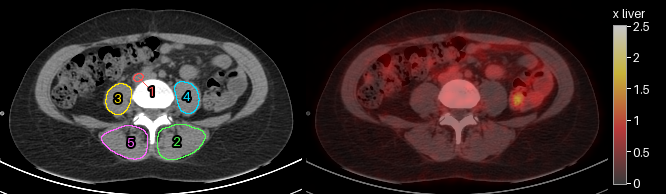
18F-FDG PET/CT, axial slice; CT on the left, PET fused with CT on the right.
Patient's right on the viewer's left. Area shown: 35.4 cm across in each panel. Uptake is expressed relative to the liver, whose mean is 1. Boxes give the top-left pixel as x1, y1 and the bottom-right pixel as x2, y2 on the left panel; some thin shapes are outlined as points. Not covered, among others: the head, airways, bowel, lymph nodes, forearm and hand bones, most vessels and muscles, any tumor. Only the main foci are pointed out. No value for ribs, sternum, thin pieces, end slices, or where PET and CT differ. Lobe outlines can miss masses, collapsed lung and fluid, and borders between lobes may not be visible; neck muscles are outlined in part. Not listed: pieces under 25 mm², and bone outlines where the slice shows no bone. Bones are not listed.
Abdomen.
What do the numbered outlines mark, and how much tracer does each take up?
1: right common iliac vein
2: left deep back muscles, mean uptake 0.3 times the liver's
3: right psoas, mean uptake 0.3 times the liver's
4: left psoas, mean uptake 0.2 times the liver's
5: right deep back muscles, mean uptake 0.3 times the liver's
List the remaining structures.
Left common iliac artery: x1=158 y1=70 x2=165 y2=77
Right common iliac artery: x1=143 y1=67 x2=151 y2=73
Left common iliac vein: x1=147 y1=73 x2=155 y2=77